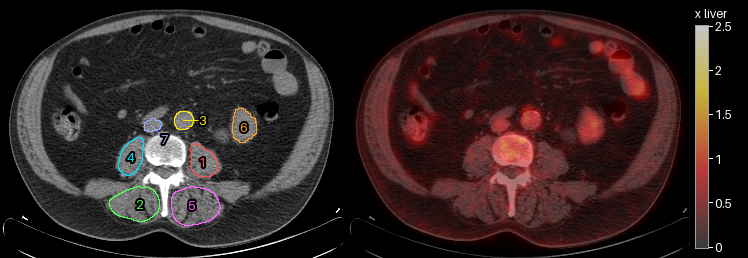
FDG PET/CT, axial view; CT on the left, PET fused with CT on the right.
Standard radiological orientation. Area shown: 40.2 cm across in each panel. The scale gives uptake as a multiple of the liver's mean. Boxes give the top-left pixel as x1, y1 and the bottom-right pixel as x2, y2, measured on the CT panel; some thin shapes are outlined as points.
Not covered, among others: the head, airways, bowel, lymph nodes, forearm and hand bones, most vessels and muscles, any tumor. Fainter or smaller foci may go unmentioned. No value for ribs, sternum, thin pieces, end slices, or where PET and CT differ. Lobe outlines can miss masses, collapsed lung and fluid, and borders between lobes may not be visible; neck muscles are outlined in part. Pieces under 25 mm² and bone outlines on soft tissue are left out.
The slice passes through the abdomen.
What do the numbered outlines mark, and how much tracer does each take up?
1: left psoas muscle, about 0.3 x liver
2: right paraspinal muscles, about 0.3 x liver
3: aorta, about 0.9 x liver
4: right psoas muscle, about 0.4 x liver
5: left paraspinal muscles, about 0.3 x liver
6: left kidney
7: IVC
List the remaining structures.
Vertebrae (parts of two levels): x1=145 y1=135 x2=185 y2=166 and outline 179,173 181,176 177,184 170,183 168,185 166,213 162,215 161,187 158,183 151,181 151,176 165,180 and x1=143 y1=174 x2=151 y2=182; about 1.0 x liver